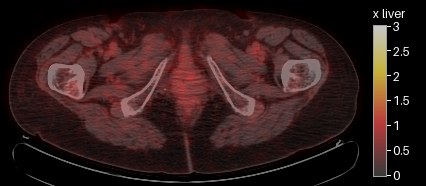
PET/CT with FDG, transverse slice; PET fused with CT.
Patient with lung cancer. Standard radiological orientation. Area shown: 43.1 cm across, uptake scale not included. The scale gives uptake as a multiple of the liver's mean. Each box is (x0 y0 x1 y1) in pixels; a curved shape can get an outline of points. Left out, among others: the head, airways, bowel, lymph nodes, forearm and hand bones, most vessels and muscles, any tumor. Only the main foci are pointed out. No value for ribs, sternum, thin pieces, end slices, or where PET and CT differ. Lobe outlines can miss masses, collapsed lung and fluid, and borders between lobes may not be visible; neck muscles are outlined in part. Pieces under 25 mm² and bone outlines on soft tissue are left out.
Pelvic level.
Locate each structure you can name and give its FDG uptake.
Left gluteus maximus, (214 99 304 147), mean uptake 0.2 times the liver's. Right gluteus maximus (70 103 162 147): mean uptake 0.3 times the liver's. The left iliopsoas is at (274 54 286 66). The right iliopsoas is at (79 56 94 71). The left inferior pubic (ischiopubic) ramus and ischium are at outline 206,57 211,58 234,89 254,100 251,114 243,115 232,107 206,62, mean uptake 0.3 times the liver's. Right inferior pubic (ischiopubic) ramus and ischium, outline 165,59 167,61 142,110 125,116 121,101 140,91, mean uptake 0.3 times the liver's. Left femur (281 58 321 91): mean uptake 0.2 times the liver's. Right femur (47 63 84 98): mean uptake 0.4 times the liver's.